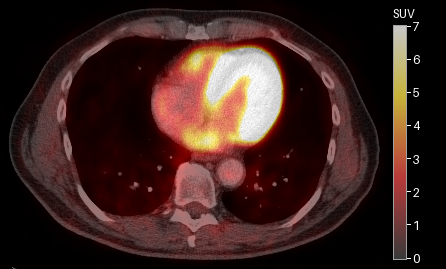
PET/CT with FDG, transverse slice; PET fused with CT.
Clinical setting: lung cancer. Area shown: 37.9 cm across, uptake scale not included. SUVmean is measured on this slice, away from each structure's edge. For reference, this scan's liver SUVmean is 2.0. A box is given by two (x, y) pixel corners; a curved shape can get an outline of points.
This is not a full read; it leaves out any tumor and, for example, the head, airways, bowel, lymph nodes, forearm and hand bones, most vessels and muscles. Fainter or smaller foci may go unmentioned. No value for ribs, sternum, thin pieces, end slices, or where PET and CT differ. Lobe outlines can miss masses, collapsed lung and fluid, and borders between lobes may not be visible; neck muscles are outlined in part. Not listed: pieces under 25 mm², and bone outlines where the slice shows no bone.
Thoracic level.
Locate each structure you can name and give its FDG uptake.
Structures:
Lower lobe of the left lung: (223, 114)-(331, 223); mean SUV 0.7, well below the liver
Lower lobe of the right lung: (66, 84)-(188, 216); mean SUV 0.6, well below the liver
Middle lobe of the right lung: (71, 37)-(188, 113); mean SUV 0.4, well below the liver
Upper lobe of the left lung: outline (255, 38) (276, 41) (304, 58) (327, 90) (330, 113) (305, 114) (271, 129) (282, 111) (285, 81) (267, 46) (259, 42) (243, 42); mean SUV 0.4, well below the liver
Heart muscle: outline (249, 52) (261, 52) (278, 64) (284, 81) (284, 100) (278, 117) (264, 134) (253, 140) (242, 140) (240, 135) (266, 116) (274, 100) (274, 78) (266, 64) (261, 60) (248, 60) (239, 69) (230, 91) (211, 109) (211, 113) (206, 103) (223, 72) (237, 58); above the display maximum of SUV 7
Left atrium: (186, 117)-(239, 149); mean SUV 4.3, well above the liver
Right atrium: (148, 78)-(204, 137); mean SUV 2.3, above the liver
Left ventricle: (212, 60)-(273, 136); above the display maximum of SUV 7
Right ventricle: (174, 49)-(242, 105); mean SUV 5.0, well above the liver
Aorta: (217, 158)-(244, 185); mean SUV 1.6, below the liver
Left paraspinal muscles: (199, 227)-(250, 246); mean SUV 0.9
Right paraspinal muscles: (137, 224)-(187, 245); mean SUV 0.7
Sternum: (186, 26)-(207, 39)
Vertebrae (parts of two levels): (175, 163)-(214, 206) and (171, 212)-(216, 231) and (188, 235)-(194, 245); mean SUV 1.1
Right ribs: (80, 43)-(105, 62) and (62, 72)-(71, 89) and (57, 100)-(65, 122) and (65, 134)-(71, 160) and (78, 186)-(113, 220)
Left ribs: (280, 40)-(310, 60) and (322, 72)-(333, 88) and (332, 106)-(339, 125) and (328, 140)-(335, 163) and (280, 189)-(319, 226)